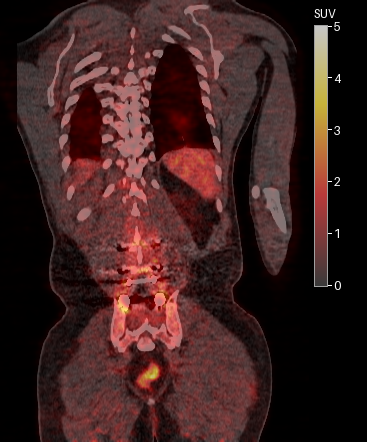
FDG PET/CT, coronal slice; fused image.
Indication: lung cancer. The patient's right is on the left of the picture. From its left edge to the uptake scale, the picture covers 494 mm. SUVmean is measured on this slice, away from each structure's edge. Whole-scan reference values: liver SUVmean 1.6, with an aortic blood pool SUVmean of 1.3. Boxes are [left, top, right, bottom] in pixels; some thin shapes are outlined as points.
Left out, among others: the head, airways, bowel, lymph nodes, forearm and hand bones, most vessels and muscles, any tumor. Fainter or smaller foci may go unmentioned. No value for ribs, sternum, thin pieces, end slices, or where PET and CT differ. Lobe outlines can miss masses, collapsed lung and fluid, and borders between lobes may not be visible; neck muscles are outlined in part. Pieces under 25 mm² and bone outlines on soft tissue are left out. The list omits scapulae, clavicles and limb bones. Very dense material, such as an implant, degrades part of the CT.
The plane lies in the back part of the trunk.
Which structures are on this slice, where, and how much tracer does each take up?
[{"structure": "liver", "location": "[74, 159, 95, 186]"}, {"structure": "lower lobe of the left lung", "location": "[149, 45, 213, 158]", "uptake": "mean SUV 0.5, well below the liver"}, {"structure": "lower lobe of the right lung", "location": "[68, 86, 101, 156]", "uptake": "mean SUV 0.8, below the liver"}, {"structure": "spleen", "location": "[162, 148, 216, 199]", "uptake": "mean SUV 1.7, similar to the liver"}, {"structure": "left paraspinal muscles", "location": "[139, 187, 184, 287] and [134, 17, 154, 66] and [149, 311, 163, 325]", "uptake": "mean SUV 0.8"}, {"structure": "right paraspinal muscles", "location": "[79, 187, 134, 282] and [107, 21, 128, 81] and [127, 307, 143, 327] and [110, 169, 119, 181] and [110, 287, 120, 293]", "uptake": "mean SUV 0.7"}, {"structure": "left gluteus maximus", "location": "[168, 311, 251, 441]", "uptake": "mean SUV 0.6"}, {"structure": "right gluteus maximus", "location": "[60, 311, 136, 441]", "uptake": "mean SUV 0.6"}, {"structure": "left gluteus medius", "location": "[180, 294, 201, 325]", "uptake": "mean SUV 0.7"}, {"structure": "left pelvic bone", "location": "[166, 290, 181, 345]", "uptake": "mean SUV 1.8"}, {"structure": "right pelvic bone", "location": "[109, 298, 124, 344]", "uptake": "mean SUV 1.7"}, {"structure": "sacrum and coccyx", "location": "[117, 318, 174, 351] and [148, 399, 153, 404]", "uptake": "mean SUV 1.3"}, {"structure": "vertebrae (parts of 13 levels)", "location": "[130, 28, 134, 36] and [130, 47, 132, 53] and [144, 52, 149, 57] and [128, 58, 133, 68] and [111, 67, 118, 74] and [123, 67, 147, 83] and [109, 84, 143, 100] and [129, 99, 141, 113] and [112, 103, 127, 119] and [129, 114, 141, 134] and [112, 118, 127, 136] and [112, 135, 146, 156] and [125, 157, 146, 177] and [115, 159, 124, 168] and [123, 178, 125, 184] and [140, 178, 144, 184] and [128, 182, 143, 198] and [142, 195, 145, 203] and [122, 197, 125, 201] and [131, 202, 139, 214] and [134, 227, 139, 242] and [137, 247, 141, 261]", "uptake": "mean SUV 1.0"}, {"structure": "right ribs", "location": "outline 94,52 99,52 99,59 95,59 94,61 87,63 74,72 77,64 and outline 97,67 107,67 107,70 93,78 82,81 70,91 71,82 79,77 85,77 and [96, 84, 110, 91] and [65, 96, 76, 109] and [102, 97, 113, 106] and [61, 114, 67, 128] and [103, 114, 112, 123] and [59, 135, 66, 149] and [102, 135, 111, 141] and [62, 157, 67, 171] and [103, 159, 110, 168] and [104, 184, 113, 196] and [67, 187, 72, 199] and [77, 210, 87, 220]"}, {"structure": "left ribs", "location": "[168, 26, 190, 38] and [161, 36, 172, 42] and [191, 49, 202, 61] and [153, 51, 161, 57] and [197, 66, 205, 76] and [147, 66, 154, 74] and [144, 81, 150, 91] and [200, 82, 208, 93] and [202, 97, 210, 109] and [141, 97, 147, 106] and [206, 114, 214, 128] and [142, 114, 148, 123] and [145, 133, 152, 141] and [213, 137, 219, 151] and [148, 152, 154, 160] and [216, 167, 221, 179] and [152, 180, 158, 188] and [217, 200, 221, 211]"}]